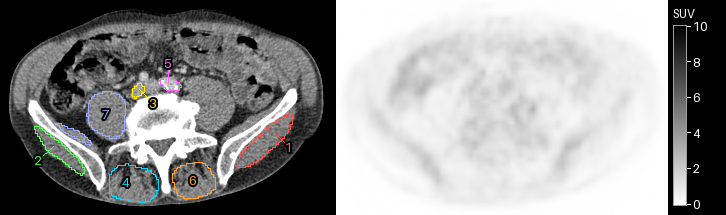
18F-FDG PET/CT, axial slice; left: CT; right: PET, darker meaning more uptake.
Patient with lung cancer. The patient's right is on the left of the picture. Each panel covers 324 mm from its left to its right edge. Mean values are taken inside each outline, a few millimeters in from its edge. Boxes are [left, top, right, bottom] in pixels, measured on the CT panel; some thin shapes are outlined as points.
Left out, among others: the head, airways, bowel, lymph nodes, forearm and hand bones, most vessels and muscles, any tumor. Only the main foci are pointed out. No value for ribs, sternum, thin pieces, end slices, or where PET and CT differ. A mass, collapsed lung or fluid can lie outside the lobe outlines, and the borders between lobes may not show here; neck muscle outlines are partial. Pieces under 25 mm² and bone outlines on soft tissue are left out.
Lower abdomen, at the iliac crests.
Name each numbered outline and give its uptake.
1: left gluteus medius, mean SUV 0.7
2: right gluteus medius, mean SUV 0.7
3: right common iliac vein
4: right paraspinal muscles, mean SUV 0.7
5: left iliac artery
6: left paraspinal muscles, mean SUV 0.7
7: right psoas and iliacus, mean SUV 0.7
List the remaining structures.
Right common iliac artery: [139, 73, 147, 81]
Left common iliac vein: [146, 80, 159, 92]
Left psoas muscle: [188, 77, 230, 129]; mean SUV 0.8
Left iliacus muscle: [228, 111, 264, 135]
Left iliac bone: outline 291,88 296,91 295,102 242,146 230,176 224,186 220,184 217,160 223,143 272,113; mean SUV 1.8
Right iliac bone: outline 29,99 36,100 45,116 63,134 101,159 105,171 102,189 97,189 82,160 34,121 28,110; mean SUV 1.7
Vertebrae (parts of two levels): [134, 98, 175, 121] and outline 169,122 179,123 182,130 188,130 191,124 196,133 213,137 216,142 188,152 181,147 176,149 167,168 170,189 163,192 162,177 150,153 143,150 136,158 128,150 111,153 109,148 135,137 137,131 and [176, 150, 185, 156] and [139, 153, 145, 162]; mean SUV 1.7